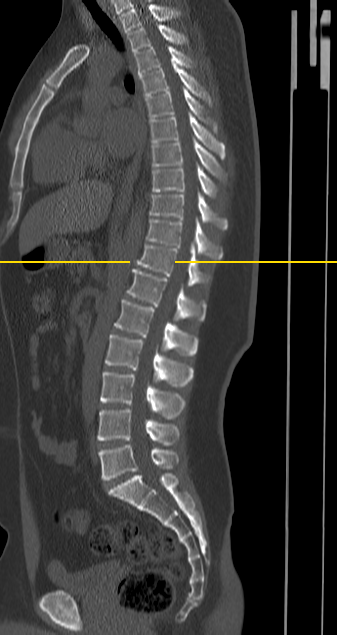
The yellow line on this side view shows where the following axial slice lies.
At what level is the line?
The line crosses the T11 vertebral body.
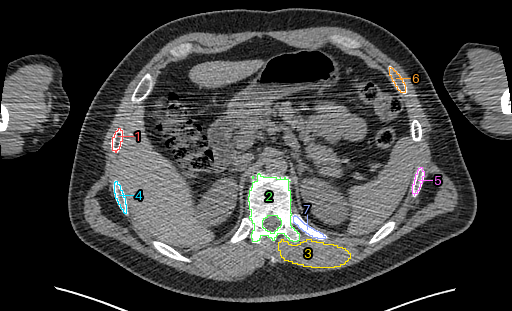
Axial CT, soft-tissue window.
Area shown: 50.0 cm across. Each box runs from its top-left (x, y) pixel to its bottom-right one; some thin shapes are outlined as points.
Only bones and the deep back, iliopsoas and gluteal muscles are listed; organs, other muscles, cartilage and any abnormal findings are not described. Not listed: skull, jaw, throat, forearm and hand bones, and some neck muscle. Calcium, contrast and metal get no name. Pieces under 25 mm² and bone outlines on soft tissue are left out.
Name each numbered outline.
1: right 8th rib
2: T11 vertebra
3: left deep back muscles
4: right 9th rib
5: left 9th rib
6: left 7th rib
7: left 11th rib
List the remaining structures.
Left 8th rib: (412, 121) to (420, 140)
Left 10th rib: (371, 222) to (394, 243)
Right 7th rib: (132, 77) to (151, 100)
Right 10th rib: (154, 242) to (188, 260)
Right 11th rib: (231, 219) to (251, 242)
Left humerus: (501, 91) to (511, 114)
Right humerus: (0, 107) to (8, 131)
Right deep back muscles: (201, 241) to (268, 275)